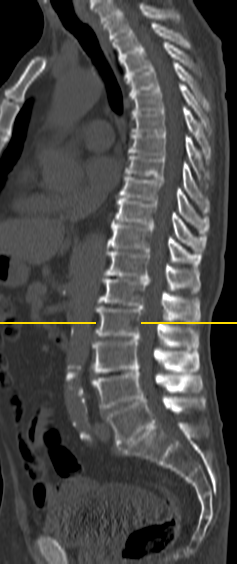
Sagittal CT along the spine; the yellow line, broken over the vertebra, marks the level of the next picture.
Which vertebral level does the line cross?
The line crosses the L2 vertebral body.
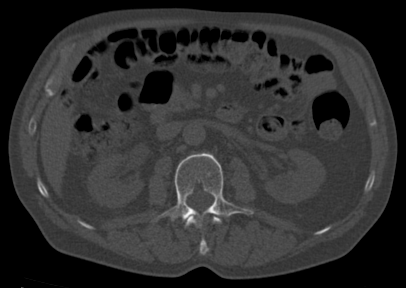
Axial CT, bone window.
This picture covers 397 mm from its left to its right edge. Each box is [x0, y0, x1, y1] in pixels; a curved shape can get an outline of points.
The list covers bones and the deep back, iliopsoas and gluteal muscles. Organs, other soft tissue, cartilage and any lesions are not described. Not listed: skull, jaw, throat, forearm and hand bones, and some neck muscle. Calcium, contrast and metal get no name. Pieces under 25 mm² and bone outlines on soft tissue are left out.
Anatomy:
- Part of L1: [200, 240, 207, 253] and [186, 217, 194, 223]
- L2 vertebra: [158, 154, 253, 219]
- Left 11th rib: [365, 170, 374, 191]
- Left 12th rib: [315, 226, 330, 233]
- Right 10th rib: [29, 117, 36, 133]
- Right 11th rib: [37, 178, 46, 196]
- Right 12th rib: [77, 220, 93, 228]
- Left deep back muscles: [211, 218, 288, 263]
- Right deep back muscles: [112, 223, 194, 260]
- Left psoas: [231, 160, 253, 200]
- Right psoas: [149, 160, 168, 203]